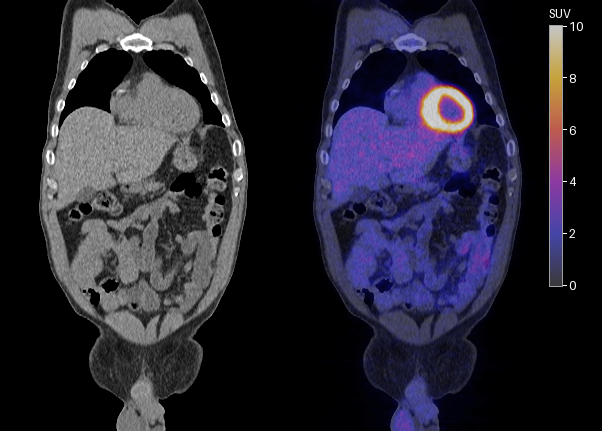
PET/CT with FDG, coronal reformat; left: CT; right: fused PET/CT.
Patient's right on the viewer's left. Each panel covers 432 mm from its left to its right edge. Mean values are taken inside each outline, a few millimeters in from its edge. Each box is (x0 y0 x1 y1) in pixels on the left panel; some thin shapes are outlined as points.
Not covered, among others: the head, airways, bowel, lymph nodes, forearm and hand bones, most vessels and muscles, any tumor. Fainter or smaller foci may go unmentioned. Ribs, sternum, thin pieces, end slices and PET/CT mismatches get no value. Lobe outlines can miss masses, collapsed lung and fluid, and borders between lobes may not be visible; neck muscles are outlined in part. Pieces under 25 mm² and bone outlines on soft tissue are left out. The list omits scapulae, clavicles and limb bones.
The plane lies in the front part of the trunk.
On this slice:
Gallbladder: (76 187 95 201); SUVmean about 1.2
Liver: (54 107 177 209); SUVmean about 2.5
Left lower lobe: (207 118 220 125)
Right lower lobe: (60 107 72 123)
Right middle lobe: (65 86 114 108); SUVmean about 0.6
Left upper lobe: outline 153,51 170,51 173,56 179,56 188,67 196,71 199,80 208,92 215,110 219,114 219,119 217,117 207,119 206,123 204,123 204,105 191,88 178,81 165,80 161,74 157,74 145,63 144,54; SUVmean about 0.4
Right upper lobe: (74 51 131 87); SUVmean about 0.4
Pancreas: (141 182 162 192)
Stomach: (172 142 197 170) and (127 178 154 192); SUVmean about 1.8
Myocardium: outline 166,88 180,88 194,99 200,112 197,125 189,130 174,130 155,115 153,110 155,97; over SUV 10, where the scale ends
Right atrium: (108 82 126 119); SUVmean about 1.9
Left ventricle: (163 94 194 126); SUVmean about 4.7
Right ventricle: (124 75 170 128); SUVmean about 3.6
Sternum: (120 34 151 51)
Right ribs: (82 62 87 68) and (68 79 75 89) and (58 101 64 110) and (52 126 57 136) and (47 150 53 162)
Left ribs: (185 58 191 66) and (200 73 205 83) and (210 94 217 104) and (221 114 229 125) and (232 141 239 155)